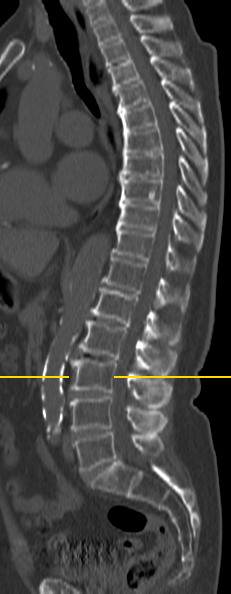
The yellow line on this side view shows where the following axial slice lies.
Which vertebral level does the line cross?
The line crosses the L3 vertebral body.
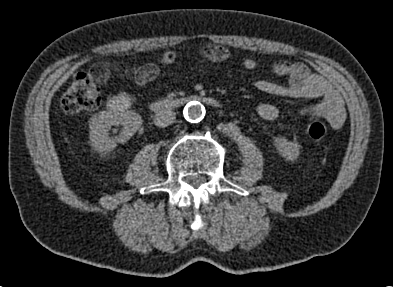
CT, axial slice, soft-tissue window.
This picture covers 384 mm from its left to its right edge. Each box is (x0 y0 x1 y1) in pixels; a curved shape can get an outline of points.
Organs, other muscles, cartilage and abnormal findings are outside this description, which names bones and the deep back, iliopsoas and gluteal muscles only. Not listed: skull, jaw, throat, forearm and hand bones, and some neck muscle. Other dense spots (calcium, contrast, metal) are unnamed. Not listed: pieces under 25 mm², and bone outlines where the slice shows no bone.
| Structure | Location |
|---|---|
| part of L2 | (179 192 189 205) and (202 192 207 200) and (191 223 198 228) |
| L3 vertebra | outline 207,133 224,149 222,175 246,190 247,194 232,189 219,191 216,186 213,192 207,189 199,193 196,208 189,189 183,189 173,203 170,202 170,193 162,189 140,192 143,187 167,180 168,153 179,139 |
| left deep back muscles | (207 196 266 248) |
| right deep back muscles | (117 198 190 248) |
| left psoas | (230 132 261 185) |
| right psoas | (128 144 158 185) |